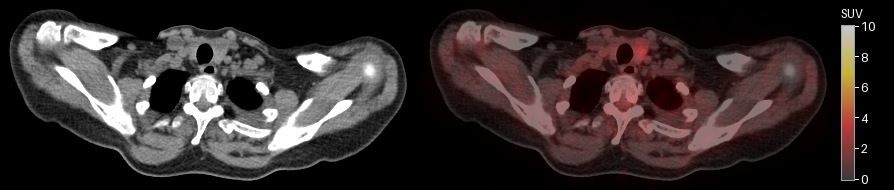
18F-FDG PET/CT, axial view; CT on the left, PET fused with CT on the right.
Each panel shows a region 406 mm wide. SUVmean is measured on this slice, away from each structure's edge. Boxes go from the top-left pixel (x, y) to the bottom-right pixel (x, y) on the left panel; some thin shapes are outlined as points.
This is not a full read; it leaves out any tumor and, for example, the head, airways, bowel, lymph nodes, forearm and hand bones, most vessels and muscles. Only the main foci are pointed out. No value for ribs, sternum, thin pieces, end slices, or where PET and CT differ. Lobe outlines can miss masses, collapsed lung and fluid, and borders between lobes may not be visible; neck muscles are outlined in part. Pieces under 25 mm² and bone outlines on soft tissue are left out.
The slice passes through the thoracic inlet.
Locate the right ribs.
At (144, 76) to (155, 88) and (185, 83) to (189, 91) and (136, 102) to (149, 114).
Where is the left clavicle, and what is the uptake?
At (298, 54) to (335, 73); SUVmean about 0.3.
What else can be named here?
Left deep back muscles: (205, 123) to (228, 145); SUVmean about 1.1
Right thyroid lobe: (188, 37) to (207, 60)
Right deep back muscles: (170, 116) to (195, 142); SUVmean about 1.2
Vertebrae (parts of two levels): (184, 81) to (221, 143) and (173, 116) to (180, 125) and (219, 119) to (231, 132); SUVmean about 1.7
Right clavicle: (63, 26) to (116, 49); SUVmean about 0.7
Right scapula: outline (52, 64) (69, 68) (97, 99) (101, 99) (99, 93) (102, 92) (106, 105) (115, 96) (112, 84) (107, 80) (108, 73) (115, 80) (130, 114) (133, 130) (122, 132) (108, 123) (88, 98) and (36, 22) to (61, 53); SUVmean about 1.0
Left scapula: outline (346, 99) (353, 101) (324, 121) (308, 139) (286, 147) (269, 147) (273, 132) (303, 103) (309, 102) (305, 112) (311, 115) (306, 124) (309, 125) and (360, 56) to (379, 85); SUVmean about 0.9
Left upper lobe: (229, 79) to (259, 107)
Left humerus: (366, 69) to (371, 75)
Right upper lobe: (150, 72) to (186, 111); SUVmean about 0.5
Left thyroid lobe: (208, 39) to (227, 63)
Left ribs: (256, 83) to (268, 94) and (218, 85) to (222, 94) and (262, 109) to (275, 120) and (233, 122) to (269, 137)
Focal uptake in the left thyroid lobe, at (218, 46) to (223, 55): peak SUV 3.6 in this picture.